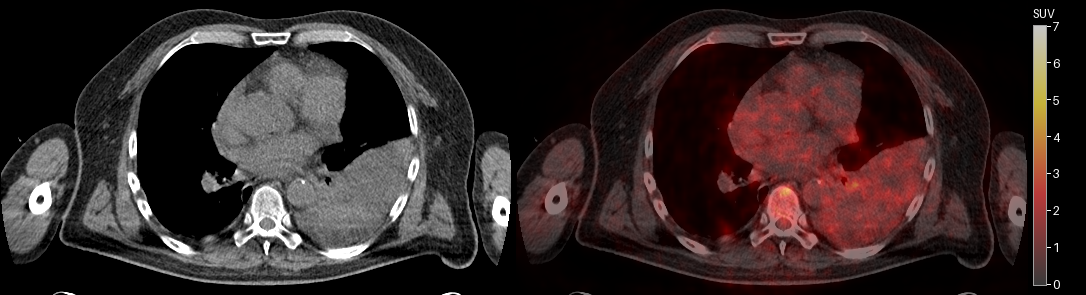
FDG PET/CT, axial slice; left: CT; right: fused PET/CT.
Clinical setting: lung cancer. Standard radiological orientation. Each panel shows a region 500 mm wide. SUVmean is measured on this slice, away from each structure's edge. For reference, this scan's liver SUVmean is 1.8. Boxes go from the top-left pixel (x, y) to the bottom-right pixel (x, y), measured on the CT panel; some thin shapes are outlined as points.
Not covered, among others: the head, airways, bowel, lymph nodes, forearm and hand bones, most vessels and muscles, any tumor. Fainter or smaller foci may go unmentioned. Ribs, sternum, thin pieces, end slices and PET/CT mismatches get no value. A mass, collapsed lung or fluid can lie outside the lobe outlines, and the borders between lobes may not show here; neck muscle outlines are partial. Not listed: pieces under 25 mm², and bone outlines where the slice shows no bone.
Thoracic level.
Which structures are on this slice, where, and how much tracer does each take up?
| Structure | Location | Uptake |
|---|---|---|
| right lower lobe | (138, 127) to (251, 242) | SUVmean about 0.4, well below the liver |
| right middle lobe | outline (263, 47) (273, 47) (273, 51) (237, 79) (222, 99) (217, 96) (208, 98) (207, 101) (215, 105) (200, 123) (215, 160) (204, 157) (171, 129) (144, 126) (138, 131) (144, 92) (164, 64) (180, 64) (198, 58) (228, 58) (240, 63) (250, 60) | SUVmean about 0.4, well below the liver |
| left upper lobe | (311, 43) to (408, 149) and (404, 147) to (408, 162) | SUVmean about 0.3, well below the liver |
| right upper lobe | (166, 44) to (259, 65) | - |
| myocardium | (289, 60) to (345, 131) | SUVmean about 1.0, below the liver |
| left atrium | (243, 134) to (308, 171) | SUVmean about 1.4, below the liver |
| right atrium | (217, 86) to (240, 139) | SUVmean about 1.4, below the liver |
| left ventricle | (317, 75) to (328, 102) | - |
| right ventricle | (257, 58) to (305, 99) | SUVmean about 0.9, below the liver |
| aorta | (234, 98) to (282, 135) and (286, 178) to (313, 206) | SUVmean about 1.4, below the liver |
| left deep back muscles | (271, 241) to (313, 266) | SUVmean about 0.8 |
| right deep back muscles | (214, 240) to (260, 265) | SUVmean about 0.7 |
| left humerus | (492, 196) to (509, 226) | SUVmean about 0.4 |
| right humerus | (29, 182) to (51, 214) | SUVmean about 0.5 |
| sternum | (252, 32) to (290, 44) | - |
| vertebrae (parts of two levels) | (235, 186) to (297, 248) and (264, 240) to (269, 253) | SUVmean about 2.3 |
| right ribs | (158, 33) to (197, 68) and (129, 132) to (136, 157) and (129, 174) to (139, 193) and (138, 200) to (151, 219) and (245, 213) to (251, 225) and (161, 237) to (194, 253) | - |
| left ribs | (345, 33) to (373, 51) and (408, 106) to (416, 136) and (408, 160) to (417, 180) and (389, 197) to (405, 220) and (283, 215) to (290, 227) and (291, 232) to (302, 243) and (319, 244) to (367, 257) | - |